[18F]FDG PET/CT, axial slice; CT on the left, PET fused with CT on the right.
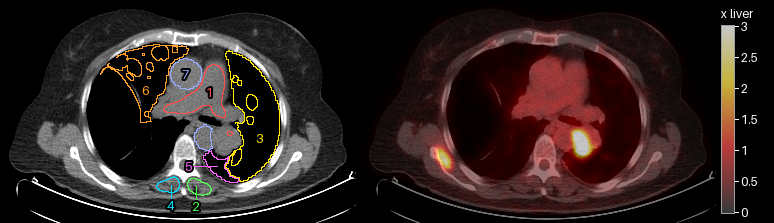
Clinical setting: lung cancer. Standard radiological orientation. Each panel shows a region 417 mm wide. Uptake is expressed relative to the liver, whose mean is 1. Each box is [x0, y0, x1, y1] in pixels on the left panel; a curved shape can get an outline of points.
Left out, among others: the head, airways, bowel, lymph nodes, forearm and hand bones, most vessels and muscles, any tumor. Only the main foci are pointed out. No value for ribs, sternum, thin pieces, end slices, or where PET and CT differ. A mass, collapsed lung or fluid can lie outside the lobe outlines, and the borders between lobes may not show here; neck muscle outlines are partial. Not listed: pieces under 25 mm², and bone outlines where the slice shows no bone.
The slice passes through the chest.
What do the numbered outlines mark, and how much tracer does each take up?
1: pulmonary artery, about 0.8 x liver
2: left paraspinal muscles, about 0.4 x liver
3: upper lobe of the left lung, about 0.3 x liver
4: right paraspinal muscles, about 0.3 x liver
5: lower lobe of the left lung
6: upper lobe of the right lung, about 0.3 x liver
7: aorta, about 0.8 x liver
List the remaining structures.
Lower lobe of the right lung: [108, 121, 187, 179]; about 0.3 x liver
Left scapula: [256, 151, 301, 186]
Right scapula: outline 74,146 77,149 80,161 86,171 99,181 112,185 114,189 102,185 83,170 79,161 70,154 70,149
Sternum: [172, 32, 198, 45]
Vertebrae (parts of two levels): [166, 136, 200, 180] and [181, 188, 185, 194]
Right ribs: [111, 42, 136, 58] and [82, 84, 90, 111] and [84, 132, 93, 153] and [101, 165, 121, 184]
Left ribs: [235, 47, 268, 77] and [280, 101, 285, 126] and [269, 145, 281, 166] and [234, 180, 256, 191]
A focus of increased uptake lies in the chest, left of the midline, next to the lower lobe of the left lung and the aorta, at [212, 128, 235, 158]; peak above the display maximum of 3 x liver. A focus of increased uptake lies in the chest, right of the midline, next to the right scapula, at [77, 148, 90, 168]; up to 2.8 x liver.